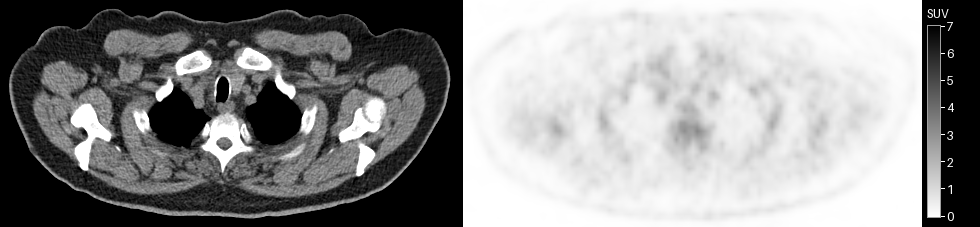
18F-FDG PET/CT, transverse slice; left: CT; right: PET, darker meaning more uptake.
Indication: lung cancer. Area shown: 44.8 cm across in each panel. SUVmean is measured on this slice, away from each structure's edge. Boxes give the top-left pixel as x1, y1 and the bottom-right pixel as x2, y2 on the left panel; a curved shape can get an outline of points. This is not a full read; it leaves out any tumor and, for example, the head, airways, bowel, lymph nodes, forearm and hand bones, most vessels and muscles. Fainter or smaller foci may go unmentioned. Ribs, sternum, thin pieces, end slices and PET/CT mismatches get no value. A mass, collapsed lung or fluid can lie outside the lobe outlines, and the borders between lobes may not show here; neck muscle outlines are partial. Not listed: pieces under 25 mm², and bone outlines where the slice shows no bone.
Lower neck and top of the chest.
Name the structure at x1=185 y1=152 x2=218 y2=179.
Right deep back muscles, SUVmean 0.6.
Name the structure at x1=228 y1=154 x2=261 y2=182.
Left deep back muscles, SUVmean 0.7.
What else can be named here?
Right ribs: x1=156 y1=82 x2=172 y2=101 and x1=134 y1=112 x2=149 y2=131 and x1=203 y1=126 x2=208 y2=136
Right thyroid lobe: x1=209 y1=76 x2=213 y2=83
Right clavicle: x1=173 y1=51 x2=210 y2=74; SUVmean 1.4
Left humerus: x1=362 y1=98 x2=385 y2=125
Left scapula: outline 359,108 379,126 361,138 375,155 357,174 358,148 351,141 341,142 338,134 352,123; SUVmean 1.3
Left thyroid lobe: x1=224 y1=68 x2=244 y2=94; SUVmean 1.2
Left ribs: x1=276 y1=75 x2=293 y2=97 and x1=301 y1=108 x2=315 y2=133 and x1=241 y1=126 x2=249 y2=138
Right upper lobe: x1=150 y1=89 x2=207 y2=145; SUVmean 0.4
Right scapula: x1=71 y1=104 x2=112 y2=169; SUVmean 1.5
Left upper lobe: x1=248 y1=85 x2=300 y2=142; SUVmean 0.5
Vertebra: x1=201 y1=123 x2=253 y2=168
Left clavicle: x1=237 y1=48 x2=271 y2=69; SUVmean 1.3